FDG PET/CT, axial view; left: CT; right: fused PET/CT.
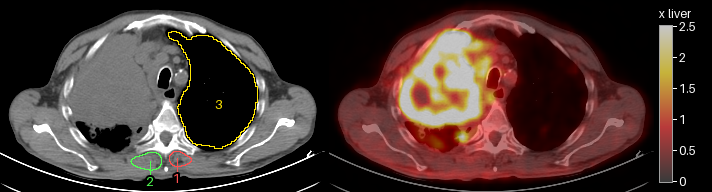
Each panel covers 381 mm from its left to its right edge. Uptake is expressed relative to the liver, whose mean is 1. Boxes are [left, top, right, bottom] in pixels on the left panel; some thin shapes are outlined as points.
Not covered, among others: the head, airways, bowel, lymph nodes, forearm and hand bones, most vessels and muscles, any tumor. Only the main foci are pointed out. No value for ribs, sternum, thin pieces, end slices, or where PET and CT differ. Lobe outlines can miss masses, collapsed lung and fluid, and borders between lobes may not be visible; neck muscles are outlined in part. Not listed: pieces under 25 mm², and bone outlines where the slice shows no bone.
Chest.
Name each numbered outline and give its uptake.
1: left deep back muscles, mean uptake 0.5 times the liver's
2: right deep back muscles, mean uptake 0.6 times the liver's
3: left upper lobe, mean uptake 0.2 times the liver's
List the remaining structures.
Left lower lobe: [198, 145, 217, 149]
Left scapula: outline 281,118 293,120 293,124 291,126 280,125 266,141 248,149 241,156 239,164 228,163 243,151 265,140 273,132
Right scapula: outline 41,124 48,125 62,146 80,154 91,165 96,167 89,169 87,163 79,155 63,149 49,132 38,132 34,129 34,125
Sternum: [139, 14, 188, 30]
Vertebrae (parts of two levels): [153, 104, 179, 131] and outline 156,131 159,131 158,139 164,147 169,145 175,134 193,153 188,154 177,148 167,153 155,149 138,152 138,147 150,141; mean uptake 0.7 times the liver's
Right ribs: [87, 37, 104, 56] and [64, 79, 72, 96] and [63, 107, 71, 119] and [142, 125, 153, 140] and [70, 129, 86, 146]
Left ribs: [223, 41, 238, 55] and [256, 79, 264, 90] and [256, 102, 263, 114] and [178, 128, 195, 149] and [230, 128, 253, 150]
An area of increased uptake lies in the chest, right of the midline, covering [69, 29, 162, 127]; peak above 2.5 times the liver's mean, the top of the scale. A focus of increased uptake lies in the chest, right of the midline, at [127, 130, 139, 142]; peak above 2.5 times the liver's mean, the top of the scale. There is a focus of increased uptake in the chest, near the midline (peak uptake 1.8 times the liver's mean), at [155, 92, 165, 102].